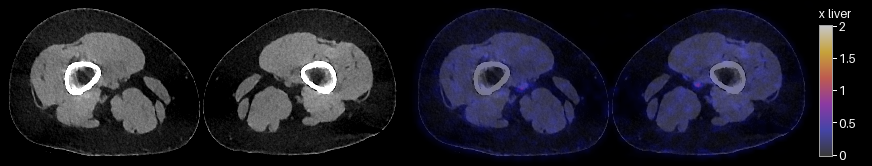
18F-FDG PET/CT, axial view; CT on the left, PET fused with CT on the right.
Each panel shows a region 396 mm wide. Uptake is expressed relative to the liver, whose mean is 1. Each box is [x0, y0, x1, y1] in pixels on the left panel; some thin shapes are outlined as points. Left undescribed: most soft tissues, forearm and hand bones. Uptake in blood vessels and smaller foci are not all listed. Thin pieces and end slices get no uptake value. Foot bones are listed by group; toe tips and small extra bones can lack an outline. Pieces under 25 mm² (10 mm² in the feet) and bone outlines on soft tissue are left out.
The slice passes through the thighs.
Left femur [300, 60, 336, 93]: about 0.1 x liver. Right femur [64, 60, 100, 95]: about 0.1 x liver.